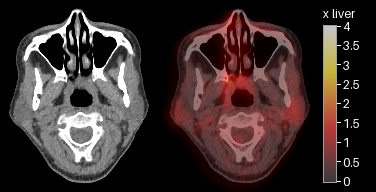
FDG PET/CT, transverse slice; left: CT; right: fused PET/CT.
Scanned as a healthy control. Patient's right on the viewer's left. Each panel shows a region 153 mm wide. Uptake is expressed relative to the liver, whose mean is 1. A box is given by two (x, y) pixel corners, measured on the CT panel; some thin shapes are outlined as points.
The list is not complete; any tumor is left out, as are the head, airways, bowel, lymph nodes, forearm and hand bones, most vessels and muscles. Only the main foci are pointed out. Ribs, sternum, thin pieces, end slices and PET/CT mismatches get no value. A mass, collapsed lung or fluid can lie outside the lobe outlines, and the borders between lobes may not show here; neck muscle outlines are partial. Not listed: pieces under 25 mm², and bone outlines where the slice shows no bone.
Level of the upper cervical spine.
Outlined structures:
- Cervical vertebra: (58, 112)-(103, 161); mean uptake 0.7 times the liver's
There is a focus of increased uptake at the level of the upper neck, near the midline, in front of the spine (peak uptake 1.7 times the liver's mean), at (63, 75)-(83, 85).